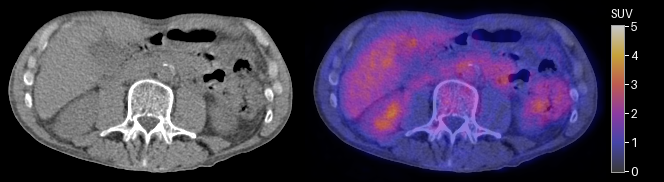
PET/CT with FDG, axial view; left: CT; right: fused PET/CT.
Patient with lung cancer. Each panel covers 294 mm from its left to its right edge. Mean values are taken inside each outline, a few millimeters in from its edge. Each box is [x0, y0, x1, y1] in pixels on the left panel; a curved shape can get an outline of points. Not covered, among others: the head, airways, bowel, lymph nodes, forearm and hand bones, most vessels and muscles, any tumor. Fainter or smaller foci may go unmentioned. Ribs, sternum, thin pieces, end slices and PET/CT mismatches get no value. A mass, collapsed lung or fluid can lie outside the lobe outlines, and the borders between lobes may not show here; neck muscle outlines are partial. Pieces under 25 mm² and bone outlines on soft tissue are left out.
The slice passes through the abdomen.
Gallbladder, [90, 35, 121, 68], SUVmean 1.9. Right kidney [57, 98, 93, 134]: SUVmean 2.4. Liver, [34, 20, 147, 117], SUVmean 2.0. Stomach at [154, 31, 213, 48]. The aorta is at [157, 63, 173, 79]. The inferior vena cava is at [136, 71, 146, 74]. The left deep back muscles are at [151, 140, 202, 170], SUVmean 0.7. Right deep back muscles [91, 137, 142, 168]: SUVmean 0.7. Left psoas [174, 88, 204, 130]: SUVmean 0.9. Right psoas, [97, 85, 122, 125], SUVmean 1.1. Vertebra outline 140,80 155,80 170,88 173,97 169,121 176,128 193,132 195,138 177,133 172,141 167,142 162,132 157,130 149,135 147,144 145,134 138,128 127,141 119,130 100,134 127,119 128,92: SUVmean 1.6. The right rib is at [25, 94, 32, 105]. Left ribs at [265, 89, 272, 99] and [265, 111, 272, 121].